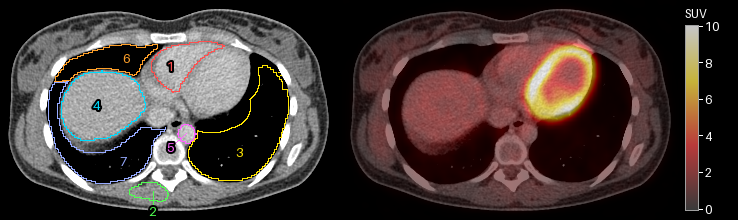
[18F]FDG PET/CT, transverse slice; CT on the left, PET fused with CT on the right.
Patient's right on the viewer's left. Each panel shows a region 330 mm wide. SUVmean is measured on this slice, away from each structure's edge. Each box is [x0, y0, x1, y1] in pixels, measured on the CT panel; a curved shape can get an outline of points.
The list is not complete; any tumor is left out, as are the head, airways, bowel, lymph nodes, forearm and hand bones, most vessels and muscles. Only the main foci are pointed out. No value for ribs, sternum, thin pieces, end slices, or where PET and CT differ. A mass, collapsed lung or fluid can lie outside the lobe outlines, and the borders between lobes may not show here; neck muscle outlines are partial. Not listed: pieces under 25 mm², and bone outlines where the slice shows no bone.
Lower chest and upper abdomen.
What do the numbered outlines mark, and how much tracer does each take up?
1: right ventricle, mean SUV 1.8, similar to the liver
2: right paraspinal muscles, mean SUV 0.8
3: lower lobe of the left lung, mean SUV 0.5, well below the liver
4: liver, mean SUV 1.9
5: aorta, mean SUV 1.5, below the liver
6: middle lobe of the right lung, mean SUV 0.5, well below the liver
7: lower lobe of the right lung, mean SUV 0.7, well below the liver
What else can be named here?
Upper lobe of the left lung: [252, 53, 285, 88]
Heart muscle: outline 223,47 242,50 248,56 250,81 233,108 211,117 200,117 181,98 181,84 201,59; mean SUV 9.3, well above the liver
Right atrium: [145, 78, 171, 103]; mean SUV 1.4, below the liver
Left ventricle: [191, 53, 244, 106]; mean SUV 3.6, above the liver
IVC: [146, 105, 173, 126]; mean SUV 1.6, below the liver
Left paraspinal muscles: [177, 181, 216, 200]; mean SUV 0.9
Left scapula: [288, 144, 300, 164]
Sternum: [151, 34, 184, 42]
Vertebrae (parts of two levels): [152, 170, 160, 175] and [177, 170, 185, 175] and [152, 175, 185, 189]
Right ribs: [88, 41, 102, 49] and [51, 58, 65, 75] and [41, 90, 47, 109] and [44, 125, 53, 148] and [130, 162, 154, 182] and [63, 166, 93, 189]
Left ribs: [232, 39, 250, 51] and [278, 65, 290, 84] and [291, 98, 296, 114] and [280, 125, 288, 149] and [183, 161, 210, 183] and [248, 162, 273, 186]